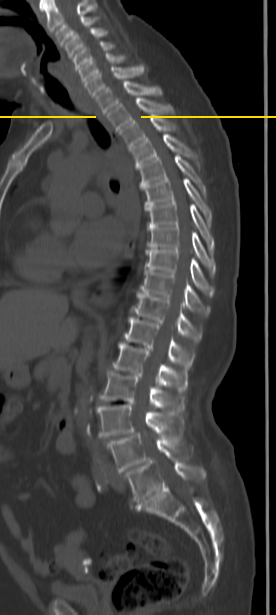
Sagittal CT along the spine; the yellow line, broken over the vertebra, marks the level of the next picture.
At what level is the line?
The slice is at T2.
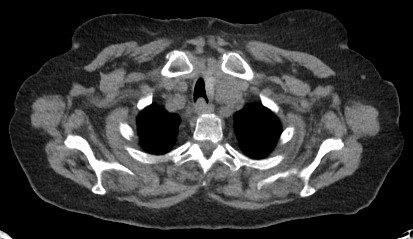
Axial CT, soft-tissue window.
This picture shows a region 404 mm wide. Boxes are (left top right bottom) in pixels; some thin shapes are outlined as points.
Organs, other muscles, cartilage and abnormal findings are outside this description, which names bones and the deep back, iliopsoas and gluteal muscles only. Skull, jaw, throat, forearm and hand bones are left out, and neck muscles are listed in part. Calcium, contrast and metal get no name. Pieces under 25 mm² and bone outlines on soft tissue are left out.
[{"structure": "T2", "location": "(194 115 222 141)"}, {"structure": "part of T3", "location": "outline 193,145 199,148 206,161 212,158 217,147 222,147 224,153 234,159 237,169 231,169 218,158 205,168 197,158 176,164 177,159"}, {"structure": "left rib 1", "location": "(262 95 277 112)"}, {"structure": "left rib 2", "location": "(280 127 292 142)"}, {"structure": "left rib 3", "location": "outline 225,144 240,155 251,159 276,157 281,159 262,169 239,164 226,149"}, {"structure": "right rib 1", "location": "(138 98 151 110)"}, {"structure": "right rib 2", "location": "(121 125 132 139)"}, {"structure": "right rib 3", "location": "outline 188,142 190,142 188,147 175,159 172,157 151,163 141,161 128,150 163,155"}, {"structure": "left clavicle", "location": "(222 53 255 79)"}, {"structure": "right clavicle", "location": "(160 52 192 76)"}, {"structure": "left scapula", "location": "outline 329,138 340,139 342,146 325,153 310,175 308,184 314,190 312,193 301,193 305,182 297,173 268,181 292,168 304,168"}, {"structure": "right scapula", "location": "outline 70,134 82,137 97,159 114,162 128,171 104,170 100,179 104,191 95,192 92,188 97,176 86,156 79,149 65,144"}, {"structure": "left paraspinal muscles", "location": "(209 163 237 186)"}, {"structure": "right paraspinal muscles", "location": "(169 161 200 186)"}]